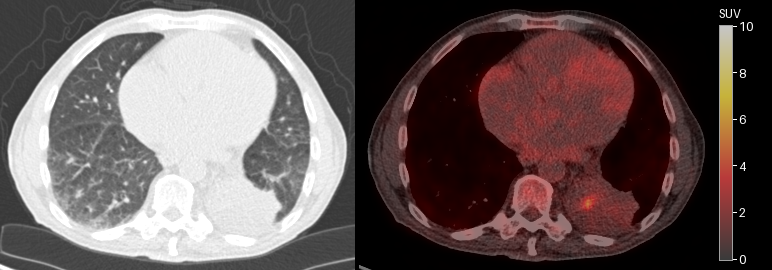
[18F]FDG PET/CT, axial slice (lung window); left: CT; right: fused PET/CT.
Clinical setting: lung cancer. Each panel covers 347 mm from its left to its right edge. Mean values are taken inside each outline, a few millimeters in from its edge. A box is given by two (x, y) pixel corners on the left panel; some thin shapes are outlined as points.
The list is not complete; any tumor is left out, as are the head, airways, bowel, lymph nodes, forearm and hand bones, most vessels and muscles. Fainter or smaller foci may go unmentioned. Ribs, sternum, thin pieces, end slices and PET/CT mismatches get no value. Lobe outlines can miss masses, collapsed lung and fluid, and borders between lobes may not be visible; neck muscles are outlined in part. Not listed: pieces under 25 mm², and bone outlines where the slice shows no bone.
Chest.
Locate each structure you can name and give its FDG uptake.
Structures:
- Left lower lobe: (229, 149)-(308, 232); SUVmean 0.9
- Right lower lobe: (48, 122)-(162, 229); SUVmean 0.7
- Right middle lobe: (49, 33)-(162, 136); SUVmean 0.6
- Left upper lobe: (245, 39)-(310, 158) and (244, 172)-(263, 180); SUVmean 0.7
- Myocardium: outline (242, 54) (261, 60) (267, 66) (275, 82) (275, 96) (258, 133) (248, 141) (232, 144) (229, 137) (247, 128) (262, 104) (262, 77) (250, 65) (242, 65) (213, 87) (199, 88) (199, 83) (215, 66); SUVmean 2.1
- Left atrium: (162, 116)-(228, 155); SUVmean 1.5
- Right atrium: (120, 63)-(181, 139); SUVmean 1.6
- Left ventricle: (192, 66)-(262, 136); SUVmean 1.7
- Right ventricle: (160, 33)-(242, 93); SUVmean 1.6
- Aorta: (179, 157)-(207, 181); SUVmean 1.4
- Left deep back muscles: (179, 236)-(221, 253); SUVmean 0.7
- Right deep back muscles: (126, 233)-(167, 250); SUVmean 0.8
- Sternum: (165, 16)-(201, 28)
- Vertebrae (parts of two levels): (142, 176)-(205, 239) and (169, 237)-(176, 253); SUVmean 2.0
- Right ribs: (72, 36)-(102, 64) and (45, 86)-(57, 112) and (40, 126)-(47, 148) and (40, 163)-(50, 187) and (51, 203)-(71, 227) and outline (143, 212) (145, 213) (145, 214) (139, 220) (138, 225) (136, 229) (133, 227) (128, 227) (126, 225) (125, 225) (124, 227) (122, 228) (122, 230) (124, 231) (124, 232) (123, 232) (121, 234) (121, 235) (115, 236) (114, 238) (102, 239) (101, 238) (97, 238) (96, 236) (94, 236) (94, 234) (95, 233) (102, 233) (103, 231) (113, 230) (114, 228) (118, 228) (119, 226) (124, 226) (132, 222) (138, 216) (139, 214)
- Left ribs: (265, 40)-(291, 70) and (303, 96)-(315, 122) and (311, 139)-(319, 159) and (303, 174)-(313, 196) and (280, 213)-(299, 232) and (225, 236)-(253, 245)
Focal uptake in the chest, left of the midline, at (222, 194)-(238, 210): peak SUV 5.2 in this picture.